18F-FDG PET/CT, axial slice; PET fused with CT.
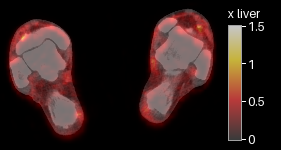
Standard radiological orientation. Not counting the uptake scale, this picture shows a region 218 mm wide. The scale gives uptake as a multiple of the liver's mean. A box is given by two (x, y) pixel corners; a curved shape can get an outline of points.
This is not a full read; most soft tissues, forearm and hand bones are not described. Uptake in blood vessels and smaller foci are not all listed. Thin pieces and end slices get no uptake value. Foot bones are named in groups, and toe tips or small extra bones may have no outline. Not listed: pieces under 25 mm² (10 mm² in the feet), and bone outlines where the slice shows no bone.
The slice passes through the ankles or feet.
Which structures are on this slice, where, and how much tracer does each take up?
Anatomy and uptake:
Left fibula: (193, 49)-(210, 79); mean uptake 0.1 times the liver's
Right fibula: (10, 57)-(31, 87); mean uptake 0.1 times the liver's
Left tibia: (158, 18)-(177, 35) and (187, 28)-(201, 38)
Right tibia: (15, 26)-(68, 56); mean uptake 0.1 times the liver's
Left tarsal bones: (156, 24)-(203, 77) and (146, 80)-(171, 113); mean uptake 0.1 times the liver's
Right tarsal bones: (21, 39)-(64, 82) and (49, 92)-(77, 128); mean uptake 0.1 times the liver's